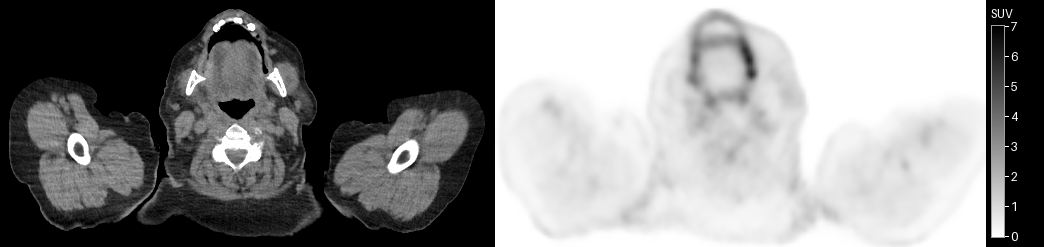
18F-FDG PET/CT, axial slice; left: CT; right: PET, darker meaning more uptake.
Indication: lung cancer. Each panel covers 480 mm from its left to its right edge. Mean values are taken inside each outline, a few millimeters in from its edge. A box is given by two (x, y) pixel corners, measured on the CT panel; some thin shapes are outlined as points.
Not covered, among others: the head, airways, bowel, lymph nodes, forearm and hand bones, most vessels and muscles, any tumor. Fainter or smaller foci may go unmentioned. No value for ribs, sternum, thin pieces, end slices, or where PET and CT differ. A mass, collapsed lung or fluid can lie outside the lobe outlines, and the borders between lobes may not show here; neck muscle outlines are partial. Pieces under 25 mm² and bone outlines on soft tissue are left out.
Level of the middle cervical spine.
On this slice:
Left humerus: (389, 140)-(419, 172); SUVmean about 1.0
Right humerus: (67, 132)-(89, 164); SUVmean about 0.9
Cervical vertebrae (parts of two levels): (226, 125)-(247, 138) and (255, 128)-(260, 134) and (213, 136)-(262, 172); SUVmean about 1.3
There is a focus of increased uptake at the level of the middle of the neck, over 4 cm in front of the spine (peak SUV 6.1 in this picture), at (244, 40)-(260, 78).